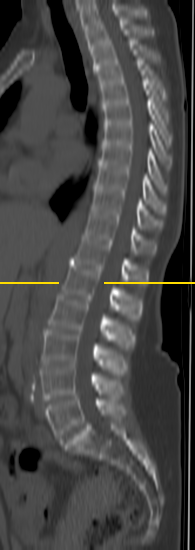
Sagittal CT along the spine; the yellow line, broken over the vertebra, marks the level of the next picture.
The line crosses the L1 vertebral body.
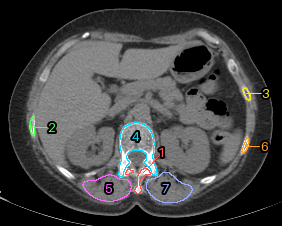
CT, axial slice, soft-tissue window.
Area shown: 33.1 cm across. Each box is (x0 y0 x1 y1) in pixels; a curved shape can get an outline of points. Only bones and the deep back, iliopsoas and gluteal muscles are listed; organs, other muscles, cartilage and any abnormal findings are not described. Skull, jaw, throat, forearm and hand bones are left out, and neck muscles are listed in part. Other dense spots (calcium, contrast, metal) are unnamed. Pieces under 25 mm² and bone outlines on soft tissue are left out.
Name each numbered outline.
1: T12 vertebra
2: right 10th rib
3: left 9th rib
4: L1 vertebra
5: right deep back muscles
6: left 10th rib
7: left deep back muscles
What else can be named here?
Left 8th rib: (229 61 237 71)
Left 11th rib: (201 176 215 183)
Right 11th rib: (57 166 71 177)
Right 12th rib: (86 172 94 175)